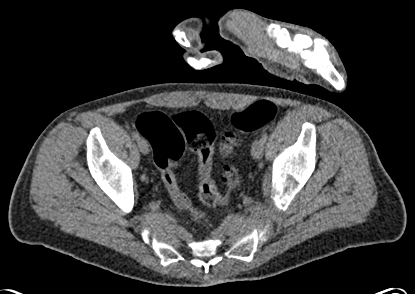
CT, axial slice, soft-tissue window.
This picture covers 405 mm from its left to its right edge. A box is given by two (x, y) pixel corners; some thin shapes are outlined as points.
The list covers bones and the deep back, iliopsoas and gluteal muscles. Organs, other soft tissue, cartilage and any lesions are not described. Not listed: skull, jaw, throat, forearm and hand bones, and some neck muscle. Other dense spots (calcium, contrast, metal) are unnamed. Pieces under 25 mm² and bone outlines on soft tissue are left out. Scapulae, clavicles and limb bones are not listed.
Pelvis.
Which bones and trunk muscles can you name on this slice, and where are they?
[{"structure": "left pelvic bone", "location": "(272, 123)-(315, 209)"}, {"structure": "right pelvic bone", "location": "(87, 129)-(132, 211) and (142, 230)-(146, 239)"}, {"structure": "sacrum", "location": "(189, 240)-(221, 272) and (225, 230)-(257, 260) and (153, 240)-(183, 265)"}, {"structure": "left paraspinal muscles", "location": "(218, 261)-(237, 274)"}, {"structure": "right paraspinal muscles", "location": "(179, 264)-(200, 274)"}, {"structure": "left gluteus maximus", "location": "outline (338, 206) (368, 208) (360, 222) (327, 229) (289, 246) (271, 259) (256, 260) (261, 250) (277, 243) (293, 227)"}, {"structure": "right gluteus maximus", "location": "outline (39, 203) (80, 210) (101, 223) (124, 230) (154, 252) (160, 268) (149, 268) (131, 255) (59, 228) (39, 214)"}, {"structure": "left gluteus medius", "location": "outline (339, 132) (352, 133) (360, 144) (371, 184) (371, 200) (368, 205) (333, 205) (292, 218) (302, 204) (331, 186) (341, 172) (341, 155) (335, 140)"}, {"structure": "right gluteus medius", "location": "(33, 136)-(87, 208)"}, {"structure": "left gluteus minimus", "location": "(301, 126)-(335, 197)"}, {"structure": "right gluteus minimus", "location": "outline (72, 129) (81, 135) (84, 169) (111, 199) (112, 206) (88, 194) (67, 171) (64, 139) (67, 130)"}, {"structure": "left iliopsoas muscle", "location": "(265, 106)-(318, 154)"}, {"structure": "right iliopsoas muscle", "location": "(82, 115)-(135, 163)"}]